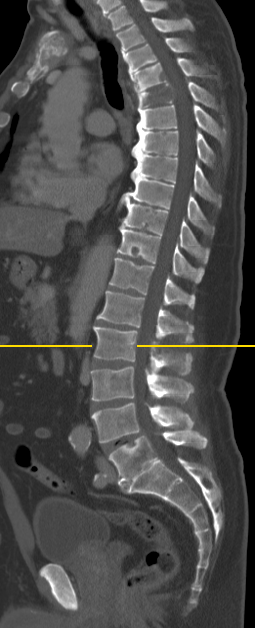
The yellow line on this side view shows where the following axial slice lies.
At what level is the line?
The line crosses the L2 vertebral body.
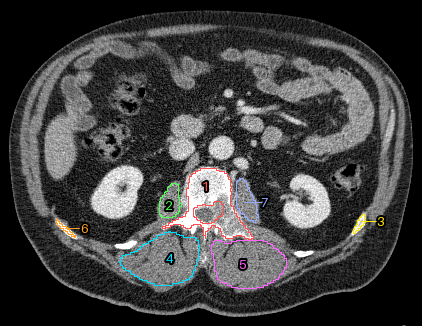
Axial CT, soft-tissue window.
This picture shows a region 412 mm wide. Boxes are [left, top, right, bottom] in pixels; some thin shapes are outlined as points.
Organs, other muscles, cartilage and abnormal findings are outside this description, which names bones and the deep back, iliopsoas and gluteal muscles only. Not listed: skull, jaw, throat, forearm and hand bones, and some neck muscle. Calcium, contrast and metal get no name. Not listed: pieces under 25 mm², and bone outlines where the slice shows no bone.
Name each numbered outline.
1: L2 vertebra
2: right psoas
3: left 11th rib
4: right deep back muscles
5: left deep back muscles
6: right 11th rib
7: left psoas
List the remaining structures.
Left 12th rib: [296, 251, 312, 256]
Right 12th rib: [114, 241, 135, 248]